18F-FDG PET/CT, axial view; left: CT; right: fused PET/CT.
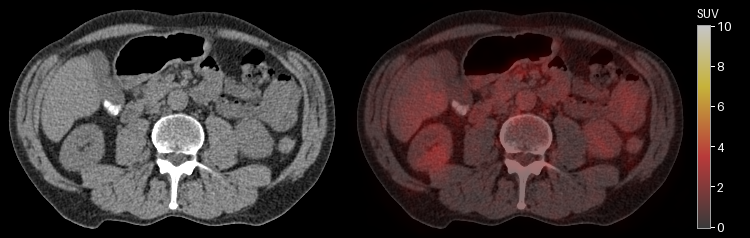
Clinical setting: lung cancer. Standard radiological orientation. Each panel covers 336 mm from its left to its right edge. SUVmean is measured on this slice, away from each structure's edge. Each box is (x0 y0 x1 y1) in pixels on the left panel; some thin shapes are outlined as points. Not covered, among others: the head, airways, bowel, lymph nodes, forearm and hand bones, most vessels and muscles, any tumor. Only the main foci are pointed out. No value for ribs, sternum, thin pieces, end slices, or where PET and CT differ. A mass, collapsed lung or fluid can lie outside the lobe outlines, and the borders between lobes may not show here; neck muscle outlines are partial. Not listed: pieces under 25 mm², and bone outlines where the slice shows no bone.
Abdominal level.
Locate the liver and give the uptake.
At (42 57 101 140) and (91 52 106 62); SUVmean 1.4.
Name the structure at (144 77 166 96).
Pancreas, SUVmean 1.6.
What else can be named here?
Left kidney: (237 121 272 157); SUVmean 1.6
Inferior vena cava: (150 101 156 111)
Left deep back muscles: (180 177 250 216); SUVmean 0.6
Right deep back muscles: (96 175 169 216); SUVmean 0.6
Right kidney: (60 124 104 170); SUVmean 1.7
Right psoas: (116 120 147 163); SUVmean 0.8
Left psoas: (207 117 236 166); SUVmean 0.6
Vertebra: (151 114 204 153) and outline 159,160 174,167 188,161 195,161 206,167 194,165 189,174 179,175 176,181 175,208 170,207 171,175 167,171 160,173; SUVmean 1.1
Gallbladder: (90 55 118 97); SUVmean 0.9
Stomach: (116 32 209 80); SUVmean 0.4
Aorta: (167 89 187 110); SUVmean 1.8